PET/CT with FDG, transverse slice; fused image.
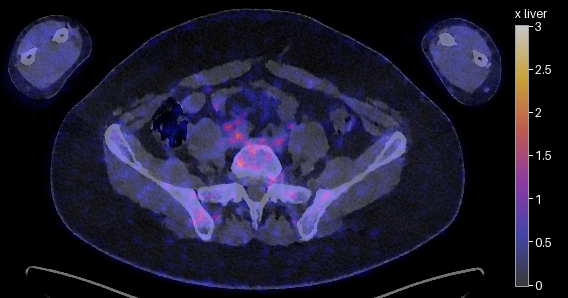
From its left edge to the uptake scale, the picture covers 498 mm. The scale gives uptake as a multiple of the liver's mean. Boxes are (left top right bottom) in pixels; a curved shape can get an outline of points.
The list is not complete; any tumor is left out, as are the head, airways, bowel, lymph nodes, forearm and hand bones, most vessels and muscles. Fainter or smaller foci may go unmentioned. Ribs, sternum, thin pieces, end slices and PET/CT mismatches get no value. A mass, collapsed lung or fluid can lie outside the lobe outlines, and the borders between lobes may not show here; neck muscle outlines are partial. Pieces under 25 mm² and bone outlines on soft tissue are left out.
The slice passes through the pelvis.
Left iliac artery: (272 128 287 140). Right iliac artery at (234 121 250 136). Left iliac vein at (251 137 280 151). The right iliac vein is at (224 131 242 147). Left paraspinal muscles (261 211 293 242): about 0.2 x liver. The right paraspinal muscles are at (217 208 250 242), about 0.2 x liver. Left gluteus maximus: (329 226 339 230). The right gluteus maximus is at (161 220 191 236). The left gluteus medius is at outline 398,158 402,161 399,179 387,193 337,221 323,221 324,212 337,198, about 0.2 x liver. Right gluteus medius outline 109,154 170,195 187,211 190,222 177,221 117,190 109,180 104,164 104,158: about 0.3 x liver. Left psoas muscle (288 123 327 165): about 0.2 x liver. The left iliacus muscle is at outline 381,137 385,137 384,148 370,164 334,184 318,184 318,175 332,161 354,157, about 0.2 x liver. Right psoas muscle, (189 121 225 167), about 0.3 x liver. The right iliacus muscle is at outline 134,140 160,160 182,161 196,180 193,184 178,184 155,173 135,153, about 0.2 x liver. Left iliac bone, outline 396,130 403,131 406,137 404,152 336,196 324,208 312,238 302,241 296,223 313,204 316,193 332,190 366,170, about 0.6 x liver. The right iliac bone is at outline 112,122 119,124 135,158 150,173 173,187 194,191 198,204 214,223 208,241 199,238 192,217 171,193 110,150 104,133, about 0.6 x liver. Sacrum, outline 238,176 289,183 306,188 312,195 306,202 297,204 270,199 255,224 249,208 241,199 230,198 222,204 201,201 196,195 198,188 235,182, about 0.6 x liver. Vertebra, (230 145 281 176), about 0.9 x liver.